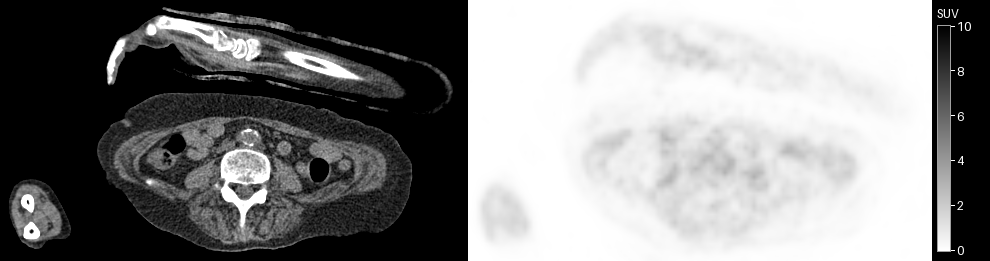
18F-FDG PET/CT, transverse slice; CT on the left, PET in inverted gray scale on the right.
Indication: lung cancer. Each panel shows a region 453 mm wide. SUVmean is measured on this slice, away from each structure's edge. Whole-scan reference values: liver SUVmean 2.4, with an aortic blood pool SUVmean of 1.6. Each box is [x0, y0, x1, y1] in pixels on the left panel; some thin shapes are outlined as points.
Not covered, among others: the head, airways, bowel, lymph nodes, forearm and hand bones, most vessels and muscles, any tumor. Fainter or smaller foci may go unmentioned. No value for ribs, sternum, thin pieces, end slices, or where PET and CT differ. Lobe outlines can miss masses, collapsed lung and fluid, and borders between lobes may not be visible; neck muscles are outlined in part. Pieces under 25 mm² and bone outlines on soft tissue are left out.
Abdominal level.
Outlined structures:
Aorta: [244, 130, 259, 143]
Left deep back muscles: [250, 201, 301, 238]; SUVmean 1.1
Right deep back muscles: [188, 198, 238, 241]; SUVmean 1.3
Left psoas: [274, 159, 299, 191]; SUVmean 2.2
Right psoas: [187, 161, 216, 187]; SUVmean 2.3
Right ilium: [145, 178, 159, 184]
Vertebra: [220, 150, 270, 184] and outline 225,185 242,201 247,201 260,190 266,192 263,203 253,203 247,209 243,224 240,224 237,205 233,201 225,200 222,194; SUVmean 2.1